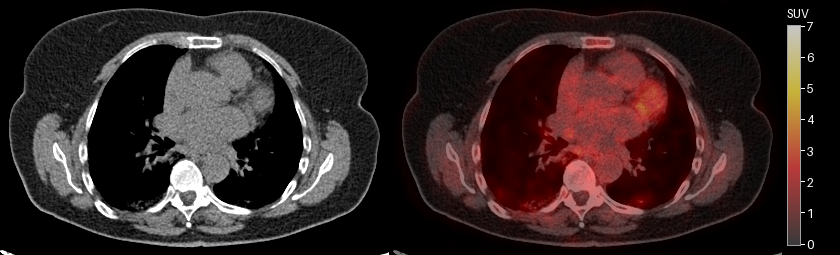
[18F]FDG PET/CT, axial view; left: CT; right: fused PET/CT.
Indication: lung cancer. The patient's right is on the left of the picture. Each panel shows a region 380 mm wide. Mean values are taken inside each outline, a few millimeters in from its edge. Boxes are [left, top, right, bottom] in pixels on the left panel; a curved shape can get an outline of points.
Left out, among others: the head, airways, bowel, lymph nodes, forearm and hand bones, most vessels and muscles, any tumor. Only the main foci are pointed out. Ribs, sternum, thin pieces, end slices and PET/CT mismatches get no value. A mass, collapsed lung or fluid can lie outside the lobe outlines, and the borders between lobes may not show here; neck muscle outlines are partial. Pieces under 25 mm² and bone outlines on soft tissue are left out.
The slice passes through the chest.
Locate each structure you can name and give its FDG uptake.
Lower lobe of the left lung [214, 155, 288, 205] and [238, 150, 243, 157]: mean SUV 0.7. Lower lobe of the right lung [89, 144, 144, 204] and [142, 163, 169, 197] and [154, 141, 165, 148]: mean SUV 0.8. The middle lobe of the right lung is at [89, 75, 166, 145], mean SUV 0.7. Upper lobe of the left lung, [234, 63, 302, 179], mean SUV 0.7. Upper lobe of the right lung, [103, 46, 185, 94], mean SUV 0.6. The heart muscle is at [241, 84, 268, 111]. The left atrium is at [180, 110, 240, 146], mean SUV 1.6. Right atrium, [166, 64, 185, 100], mean SUV 1.9. Right ventricle, [207, 53, 251, 88], mean SUV 1.5. Aorta [180, 72, 222, 106] and [203, 155, 228, 183]: mean SUV 1.5. Left paraspinal muscles, [194, 209, 231, 225], mean SUV 0.8. Right paraspinal muscles [151, 209, 183, 226]: mean SUV 1.0. Left scapula at [293, 154, 333, 199]. Right scapula: [53, 144, 80, 192]. Sternum at [189, 37, 221, 47]. Vertebrae (parts of two levels): [171, 161, 208, 203] and [172, 196, 182, 203] and [172, 203, 206, 219]. Right ribs: [123, 44, 146, 62] and [86, 101, 96, 129] and [80, 144, 86, 163] and [83, 173, 93, 194] and [148, 187, 172, 212] and [97, 201, 117, 217]. The left ribs are at [258, 52, 282, 75] and [295, 103, 305, 126] and [303, 138, 310, 151] and [298, 158, 307, 172] and [272, 181, 294, 208] and outline 207,188 222,202 248,211 235,213 219,209 207,197 205,192.